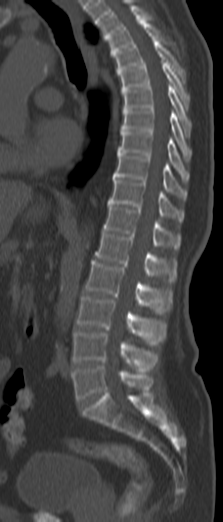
CT, curved sagittal reformat along the spine, bone window.
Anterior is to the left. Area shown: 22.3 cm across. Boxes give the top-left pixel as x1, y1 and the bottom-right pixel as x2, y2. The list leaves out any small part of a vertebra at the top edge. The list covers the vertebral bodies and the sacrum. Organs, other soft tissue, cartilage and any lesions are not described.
Vertebral bodies, top to bottom:
T2: x1=88 y1=2 x2=109 y2=18
T3: x1=101 y1=17 x2=119 y2=34
T4: x1=109 y1=31 x2=130 y2=50
T5: x1=115 y1=48 x2=141 y2=68
T6: x1=120 y1=67 x2=149 y2=88
T7: x1=123 y1=89 x2=153 y2=107
T8: x1=123 y1=111 x2=153 y2=131
T9: x1=122 y1=132 x2=152 y2=154
T10: x1=116 y1=156 x2=149 y2=179
T11: x1=113 y1=183 x2=144 y2=206
T12: x1=106 y1=209 x2=138 y2=233
L1: x1=98 y1=235 x2=130 y2=262
L2: x1=87 y1=264 x2=122 y2=293
L3: x1=78 y1=297 x2=113 y2=326
L4: x1=74 y1=333 x2=106 y2=359
L5: x1=72 y1=367 x2=105 y2=398
Sacrum and coccyx: x1=81 y1=390 x2=186 y2=503